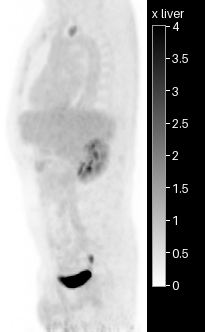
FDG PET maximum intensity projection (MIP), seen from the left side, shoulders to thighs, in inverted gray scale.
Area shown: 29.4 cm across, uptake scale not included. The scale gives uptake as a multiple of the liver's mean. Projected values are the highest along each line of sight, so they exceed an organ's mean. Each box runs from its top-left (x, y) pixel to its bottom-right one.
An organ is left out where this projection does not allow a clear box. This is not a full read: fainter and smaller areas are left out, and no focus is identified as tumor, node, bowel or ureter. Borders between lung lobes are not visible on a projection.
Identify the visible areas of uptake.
| Structure | Location | Uptake |
|---|---|---|
| heart | (27, 66) to (85, 115) | up to 1.4 x liver |
| liver | (18, 104) to (116, 172) | around 1.1 on the scale as projected |
| bladder | (57, 269) to (92, 290) | peak above the display maximum of 4 x liver |
| kidney region | (71, 126) to (111, 185) | up to 3.5 x liver |
There is a focus of increased uptake at the level of the chest (up to 1.9 x liver), at (69, 26) to (76, 36).